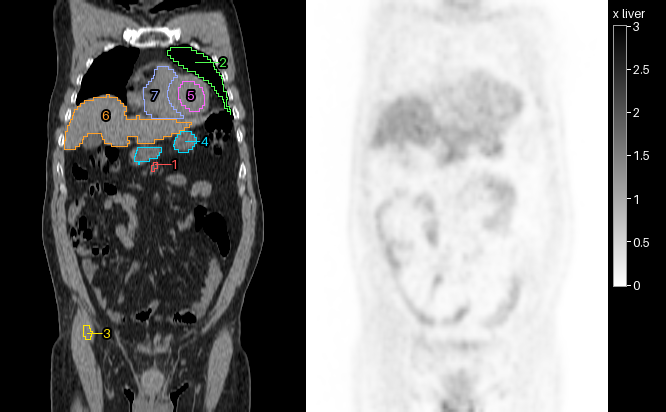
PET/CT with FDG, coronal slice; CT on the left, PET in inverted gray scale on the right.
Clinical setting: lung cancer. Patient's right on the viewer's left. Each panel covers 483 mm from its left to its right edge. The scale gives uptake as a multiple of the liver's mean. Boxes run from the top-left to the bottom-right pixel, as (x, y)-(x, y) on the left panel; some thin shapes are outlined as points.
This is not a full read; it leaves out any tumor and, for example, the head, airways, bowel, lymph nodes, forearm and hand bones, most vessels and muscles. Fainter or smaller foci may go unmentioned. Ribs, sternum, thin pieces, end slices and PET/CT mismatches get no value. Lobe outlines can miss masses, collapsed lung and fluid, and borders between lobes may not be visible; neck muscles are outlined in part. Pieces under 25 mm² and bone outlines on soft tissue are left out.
The plane lies in the front part of the trunk.
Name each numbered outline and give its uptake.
1: pancreas
2: left upper lobe, mean uptake 0.1 times the liver's
3: right iliopsoas
4: stomach, mean uptake 0.8 times the liver's
5: left ventricle, mean uptake 0.6 times the liver's
6: liver, mean uptake on this slice 0.9 times the whole liver's mean
7: right ventricle, mean uptake 0.5 times the liver's
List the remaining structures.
Gallbladder: (83, 134)-(101, 149); mean uptake 0.8 times the liver's
Right middle lobe: (77, 72)-(130, 102); mean uptake 0.2 times the liver's
Right upper lobe: (90, 47)-(139, 74); mean uptake 0.2 times the liver's
Myocardium: (168, 75)-(209, 114); mean uptake 0.7 times the liver's
Right atrium: (127, 87)-(143, 108) and (130, 78)-(136, 83); mean uptake 0.5 times the liver's
Sternum: (133, 28)-(172, 46)
Right ribs: (105, 44)-(112, 49) and (87, 59)-(92, 68) and (77, 75)-(82, 83) and (71, 94)-(76, 102) and (66, 109)-(70, 121) and (58, 134)-(63, 146) and (57, 162)-(62, 174)
Left ribs: (191, 44)-(198, 49) and (212, 56)-(217, 65) and (222, 72)-(226, 80) and (227, 91)-(232, 99) and (233, 109)-(238, 118) and (237, 131)-(241, 143) and (240, 162)-(245, 174)